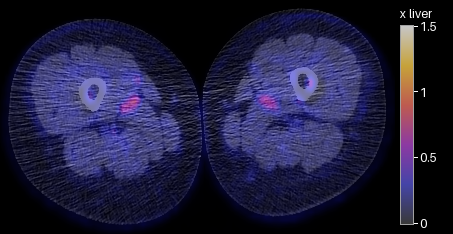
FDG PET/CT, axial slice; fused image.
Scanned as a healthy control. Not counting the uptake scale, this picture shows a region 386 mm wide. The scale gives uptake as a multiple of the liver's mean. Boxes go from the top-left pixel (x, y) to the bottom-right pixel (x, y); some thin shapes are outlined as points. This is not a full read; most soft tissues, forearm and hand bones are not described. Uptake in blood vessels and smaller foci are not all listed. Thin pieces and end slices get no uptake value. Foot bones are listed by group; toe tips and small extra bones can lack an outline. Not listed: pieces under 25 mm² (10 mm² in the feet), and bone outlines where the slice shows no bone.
The slice passes through the thighs.
Outlined structures:
Left femur: (290, 67) to (318, 100); mean uptake 0.2 times the liver's
Right femur: (78, 77) to (106, 111); mean uptake 0.2 times the liver's